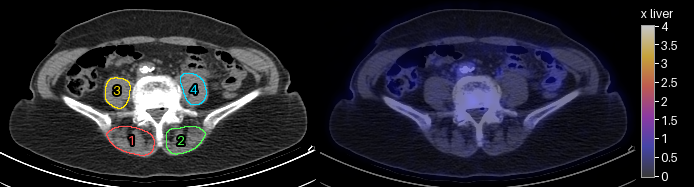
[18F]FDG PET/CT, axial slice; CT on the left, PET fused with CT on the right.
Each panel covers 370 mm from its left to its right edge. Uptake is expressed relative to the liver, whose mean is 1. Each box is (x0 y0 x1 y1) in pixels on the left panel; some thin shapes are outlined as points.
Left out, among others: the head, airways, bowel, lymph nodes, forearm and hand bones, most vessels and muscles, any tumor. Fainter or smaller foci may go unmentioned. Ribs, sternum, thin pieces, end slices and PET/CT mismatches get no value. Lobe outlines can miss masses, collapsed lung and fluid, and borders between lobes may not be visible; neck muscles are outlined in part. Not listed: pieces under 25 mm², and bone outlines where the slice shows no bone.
Lower abdomen, at the iliac crests.
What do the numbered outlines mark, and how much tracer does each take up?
1: right deep back muscles, mean uptake 0.3 times the liver's
2: left deep back muscles, mean uptake 0.2 times the liver's
3: right psoas, mean uptake 0.3 times the liver's
4: left psoas, mean uptake 0.3 times the liver's
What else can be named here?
Left common iliac artery: (147 63 153 71)
Right common iliac artery: (140 65 146 72)
Left ilium: outline 255,91 257,94 253,98 222,117 213,126 204,124 210,113
Right ilium: outline 64,98 74,100 107,116 109,126 101,127 92,118 69,106
Vertebrae (parts of two levels): (134 76 175 105) and outline 176,97 182,108 196,114 185,114 179,122 173,117 167,117 161,124 159,140 157,128 149,119 142,118 134,122 130,115 119,114 133,111 139,104 138,100 147,106 170,105 and (167 118 176 122) and (140 120 146 125)